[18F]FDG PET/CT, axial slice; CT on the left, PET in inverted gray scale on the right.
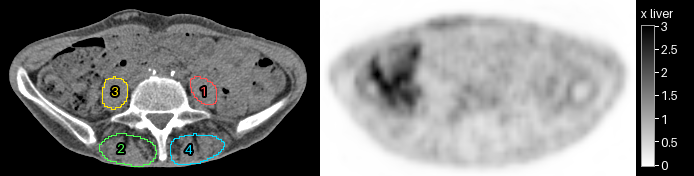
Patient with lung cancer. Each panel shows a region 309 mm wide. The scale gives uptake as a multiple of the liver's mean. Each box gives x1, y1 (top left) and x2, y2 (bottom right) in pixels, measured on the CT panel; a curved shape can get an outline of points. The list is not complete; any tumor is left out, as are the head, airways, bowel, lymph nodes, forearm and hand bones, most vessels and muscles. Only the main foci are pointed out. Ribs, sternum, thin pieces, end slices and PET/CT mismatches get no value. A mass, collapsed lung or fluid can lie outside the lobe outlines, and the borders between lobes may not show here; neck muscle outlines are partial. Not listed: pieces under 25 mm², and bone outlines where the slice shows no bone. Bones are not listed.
Lower abdomen, at the iliac crests.
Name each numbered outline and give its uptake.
1: left psoas, mean uptake 0.8 times the liver's
2: right deep back muscles, mean uptake 0.6 times the liver's
3: right psoas, mean uptake 0.7 times the liver's
4: left deep back muscles, mean uptake 0.6 times the liver's
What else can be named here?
Left common iliac artery: x1=171 y1=70 x2=185 y2=77
Right common iliac artery: x1=145 y1=68 x2=155 y2=74
Left iliac vein: x1=159 y1=72 x2=167 y2=77
Further areas of uptake in the abdomen or pelvis: x1=50 y1=47 x2=98 y2=105; peak over 3 x liver, where the scale ends.